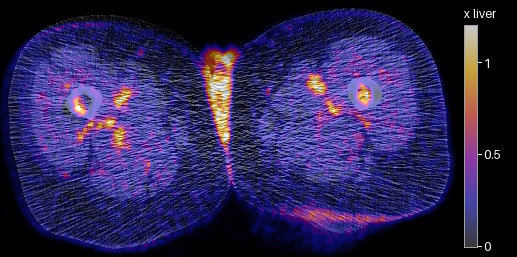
[18F]FDG PET/CT, axial slice; fused image.
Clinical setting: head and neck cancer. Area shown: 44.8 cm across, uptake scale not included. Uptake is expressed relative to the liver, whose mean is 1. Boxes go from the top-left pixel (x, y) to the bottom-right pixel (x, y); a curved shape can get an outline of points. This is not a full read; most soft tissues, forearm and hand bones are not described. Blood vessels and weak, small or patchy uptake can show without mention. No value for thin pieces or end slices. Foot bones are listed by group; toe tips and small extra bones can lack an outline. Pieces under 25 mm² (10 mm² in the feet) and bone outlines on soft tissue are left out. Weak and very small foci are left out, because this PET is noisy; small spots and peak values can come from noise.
Thigh level.
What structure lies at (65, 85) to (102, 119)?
Right femur, mean uptake 0.2 times the liver's.
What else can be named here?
Left femur: (346, 77) to (382, 110); mean uptake 0.5 times the liver's
A focus of increased uptake lies between the thighs, at (210, 51) to (234, 70); peak above 1.2 times the liver's mean, the top of the scale. Increased uptake between the thighs covers (204, 64) to (230, 144) (peak above 1.2 times the liver's mean, the top of the scale).